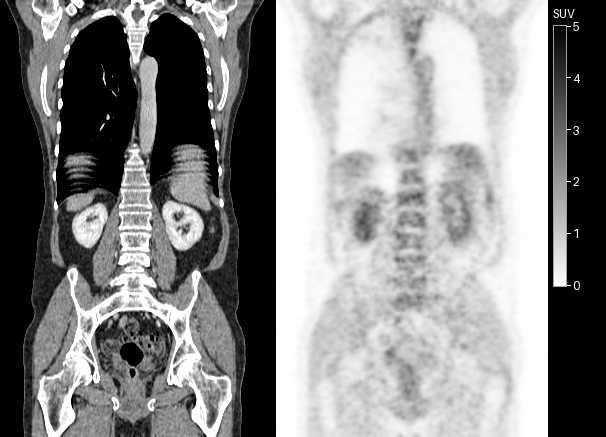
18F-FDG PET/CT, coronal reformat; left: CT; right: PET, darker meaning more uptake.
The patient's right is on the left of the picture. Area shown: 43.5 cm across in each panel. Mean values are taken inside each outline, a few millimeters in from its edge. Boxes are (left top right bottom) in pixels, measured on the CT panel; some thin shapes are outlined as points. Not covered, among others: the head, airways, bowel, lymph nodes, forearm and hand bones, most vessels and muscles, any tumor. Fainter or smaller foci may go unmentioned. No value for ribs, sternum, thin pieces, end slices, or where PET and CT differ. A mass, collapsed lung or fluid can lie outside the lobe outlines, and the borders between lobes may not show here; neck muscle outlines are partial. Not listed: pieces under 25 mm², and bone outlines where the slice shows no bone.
The plane lies in the back part of the trunk.
Outlined structures:
- Left kidney: (162 201 203 250); mean SUV 1.8
- Right kidney: (71 203 107 247); mean SUV 2.3
- Liver: (66 193 92 209)
- Lower lobe of the left lung: (155 69 215 157); mean SUV 0.2
- Lower lobe of the right lung: (59 47 135 157); mean SUV 0.3
- Upper lobe of the left lung: (144 15 206 80); mean SUV 0.2
- Upper lobe of the right lung: (71 17 128 57) and (96 64 106 70); mean SUV 0.6
- Spleen: (171 173 209 209); mean SUV 1.6
- Aorta: (139 56 157 155); mean SUV 1.6
- Right paraspinal muscles: (116 0 126 5)
- Left gluteus medius: (195 279 232 370); mean SUV 1.0
- Right gluteus medius: (33 278 69 378); mean SUV 1.0
- Left gluteus minimus: outline 191,323 194,323 196,333 216,369 215,372 207,368 196,348 195,341 191,337; mean SUV 1.0
- Right gluteus minimus: outline 71,317 75,323 72,344 67,349 58,367 46,374 46,369 52,365 56,356 59,355; mean SUV 1.1
- Left psoas muscle: (152 208 173 284); mean SUV 0.9
- Left iliopsoas muscle: (173 283 190 305)
- Right psoas muscle: (94 204 117 280); mean SUV 1.0
- Right iliacus muscle: (77 276 94 307)
- Left iliac bone and acetabulum: (167 270 200 385); mean SUV 1.1
- Left ischiopubic ramus: (148 398 154 410)
- Right iliac bone and acetabulum: (66 268 98 382); mean SUV 1.1
- Right ischiopubic ramus: (111 398 119 410)
- Sacrum: (97 289 169 322); mean SUV 1.8
- Left clavicle: (186 0 195 5)
- Right clavicle: (69 0 82 7)
- Left femur: (177 358 230 436); mean SUV 0.6
- Right femur: (38 356 89 436); mean SUV 0.6
- Left humerus: (210 0 236 14); mean SUV 0.4
- Right humerus: (32 0 58 16); mean SUV 0.4
- Left scapula: (191 0 226 37) and (218 58 228 110); mean SUV 1.1
- Right scapula: (41 6 62 40) and (40 66 50 115) and (65 2 75 14); mean SUV 1.3
- Vertebrae (parts of 13 levels): (132 0 143 3) and (140 0 162 12) and (124 6 133 12) and outline 115,9 119,9 123,15 124,13 130,13 131,20 135,24 145,16 145,13 148,13 147,22 145,23 147,29 145,31 144,29 127,29 126,19 121,14 118,14 and (127 32 144 46) and (129 47 141 59) and (134 60 137 63) and (127 150 142 164) and (121 169 148 185) and (120 189 150 207) and (118 212 150 228) and (120 233 149 250) and (118 253 148 271) and (110 274 155 290); mean SUV 2.2
- Right ribs: (92 9 114 18) and (71 30 77 37) and (64 45 69 53) and (60 60 64 68) and (59 79 62 87) and (59 99 61 108) and (56 122 60 134) and (54 144 58 157) and (52 173 54 179) and (54 201 56 209)
- Left ribs: (150 15 156 20) and (181 17 192 23) and (198 34 203 40) and (204 49 208 57) and (207 66 209 74) and (207 83 211 91) and (207 99 211 110) and (211 120 214 128) and (214 141 218 151) and (218 167 220 175) and (220 199 222 205)